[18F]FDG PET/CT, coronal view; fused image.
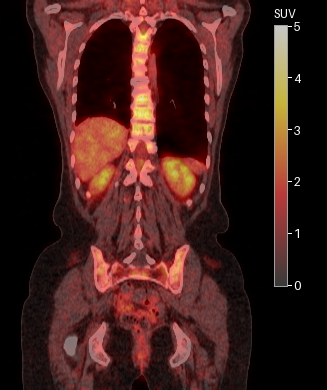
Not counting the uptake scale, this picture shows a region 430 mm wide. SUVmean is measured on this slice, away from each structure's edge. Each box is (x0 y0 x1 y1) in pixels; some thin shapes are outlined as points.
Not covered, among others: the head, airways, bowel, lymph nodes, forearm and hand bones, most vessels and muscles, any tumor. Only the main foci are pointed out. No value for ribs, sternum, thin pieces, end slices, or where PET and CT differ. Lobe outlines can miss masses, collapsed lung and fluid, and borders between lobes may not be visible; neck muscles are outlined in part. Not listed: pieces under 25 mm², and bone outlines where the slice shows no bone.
The plane lies in the back part of the trunk.
| Structure | Location | Uptake |
|---|---|---|
| left kidney | (162 157 194 194) | SUVmean 3.0 |
| right kidney | (90 165 113 192) | SUVmean 3.0 |
| liver | (74 118 126 179) | SUVmean 2.2 |
| left lower lobe | (156 56 206 160) and (151 49 155 53) | SUVmean 0.4 |
| right lower lobe | (76 56 130 126) | SUVmean 0.4 |
| left upper lobe | (152 21 202 76) | SUVmean 0.4 |
| right upper lobe | (79 21 130 68) | SUVmean 0.4 |
| spleen | (185 159 202 173) | SUVmean 1.8 |
| aorta | (148 54 155 87) | - |
| left deep back muscles | (142 184 181 252) and (145 0 162 14) | SUVmean 0.8 |
| right deep back muscles | (95 187 134 256) and (121 0 139 14) | SUVmean 0.7 |
| left gluteus maximus | (193 276 226 389) | SUVmean 0.6 |
| right gluteus maximus | (51 266 88 389) | SUVmean 0.7 |
| left gluteus medius | (184 249 200 301) | SUVmean 0.7 |
| right gluteus medius | (83 255 92 290) | SUVmean 0.7 |
| left ilium | (168 244 188 293) | SUVmean 2.2 |
| left ischium | (170 322 189 366) | SUVmean 1.0 |
| right ilium | (91 246 109 291) | SUVmean 2.0 |
| right ischium | (89 322 108 365) | SUVmean 1.1 |
| sacrum | (109 251 167 288) | SUVmean 1.8 |
| right femur | (63 336 76 355) | - |
| left scapula | outline 215,19 219,19 214,30 215,50 220,62 221,81 219,93 217,93 214,41 210,30 206,29 202,23 212,22 and (223 6 234 16) | SUVmean 1.1 |
| right scapula | outline 65,21 80,22 80,25 71,29 67,36 62,78 59,87 57,87 59,78 57,62 59,52 63,50 65,44 and (45 4 59 14) | SUVmean 1.2 |
| vertebrae (parts of 17 levels) | (140 0 143 3) and (140 7 145 14) and (124 11 142 23) and (144 11 161 23) and (134 24 150 44) and (132 43 148 57) and (132 56 145 68) and (131 69 146 80) and (131 81 149 93) and (131 92 151 106) and (131 107 153 121) and (131 122 153 138) and (128 139 136 151) and (147 141 155 151) and (124 159 136 183) and (140 159 153 185) and (124 174 127 185) and (148 176 151 185) and (115 182 117 185) and (134 186 141 200) and (136 206 139 220) and (134 225 141 237) and (134 240 141 248) | SUVmean 2.9 |
| right ribs | outline 113,13 121,13 123,16 122,18 110,18 109,20 104,21 95,27 92,31 90,31 91,26 95,22 100,21 101,19 106,19 and (129 24 134 33) and (79 43 84 51) and (74 60 78 68) and (73 77 76 85) and (72 94 76 104) and (72 111 75 121) and (70 131 73 141) and (71 154 73 166) and (76 178 78 186) and (86 191 89 196) | - |
| left ribs | outline 167,11 168,13 174,13 182,19 186,19 194,28 194,31 189,29 183,21 176,20 175,18 162,18 163,13 166,13 and (151 26 155 33) and (199 45 204 53) and (203 60 206 68) and (203 77 207 87) and (204 94 208 104) and (204 112 207 121) and (207 131 210 141) and (152 146 156 153) and (206 156 208 168) and (199 184 203 190) and (187 199 190 203) | - |